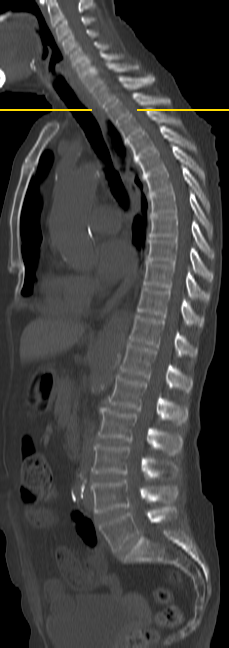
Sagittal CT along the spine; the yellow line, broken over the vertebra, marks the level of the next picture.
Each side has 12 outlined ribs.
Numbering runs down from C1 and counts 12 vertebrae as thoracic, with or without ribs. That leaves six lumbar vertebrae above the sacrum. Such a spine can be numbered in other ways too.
The line runs through the body of T2.
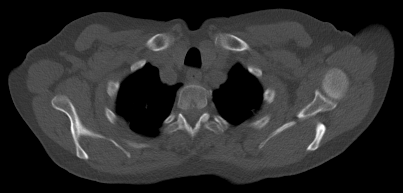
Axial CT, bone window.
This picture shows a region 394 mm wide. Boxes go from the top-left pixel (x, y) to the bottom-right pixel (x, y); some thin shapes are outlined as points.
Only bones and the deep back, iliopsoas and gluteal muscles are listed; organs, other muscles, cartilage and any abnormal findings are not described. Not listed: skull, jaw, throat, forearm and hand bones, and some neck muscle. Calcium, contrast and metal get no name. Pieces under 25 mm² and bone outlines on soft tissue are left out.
T2 vertebra at (178, 85) to (206, 108). Part of T3: outline (205, 112) (206, 121) (217, 123) (220, 133) (205, 127) (204, 122) (200, 123) (194, 135) (184, 128) (178, 128) (171, 133) (165, 131) (168, 125) (178, 121) (179, 114) (192, 129). The left 1st rib is at (248, 66) to (261, 76). Left 2nd rib at (264, 89) to (274, 102). Left 3rd rib at (250, 116) to (269, 127) and (214, 116) to (226, 126). The right 1st rib is at (132, 60) to (144, 71). Right 2nd rib at (107, 82) to (118, 98). The right 3rd rib is at (105, 108) to (115, 124) and (165, 112) to (175, 123). The right 4th rib is at (128, 142) to (147, 147). Left clavicle at (215, 34) to (250, 51). Right clavicle: (144, 34) to (172, 50). The left humerus is at (319, 67) to (348, 102). Left scapula: outline (317, 89) (337, 102) (335, 107) (318, 115) (318, 120) (326, 128) (319, 145) (313, 150) (306, 149) (314, 137) (314, 128) (307, 121) (285, 128) (266, 141) (276, 130) (297, 120) (297, 112) (314, 98). Right scapula at outline (59, 94) (70, 98) (87, 125) (109, 136) (119, 146) (108, 143) (106, 137) (105, 140) (85, 138) (81, 146) (88, 158) (79, 157) (70, 135) (68, 117) (52, 105) (53, 98). Left deep back muscles: (196, 131) to (223, 151). Right deep back muscles at (161, 131) to (189, 155).